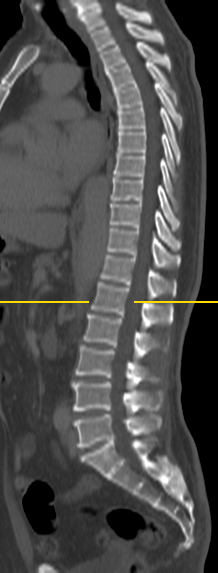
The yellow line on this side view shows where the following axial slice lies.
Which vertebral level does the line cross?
Level: L1.
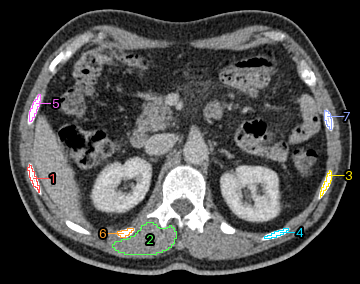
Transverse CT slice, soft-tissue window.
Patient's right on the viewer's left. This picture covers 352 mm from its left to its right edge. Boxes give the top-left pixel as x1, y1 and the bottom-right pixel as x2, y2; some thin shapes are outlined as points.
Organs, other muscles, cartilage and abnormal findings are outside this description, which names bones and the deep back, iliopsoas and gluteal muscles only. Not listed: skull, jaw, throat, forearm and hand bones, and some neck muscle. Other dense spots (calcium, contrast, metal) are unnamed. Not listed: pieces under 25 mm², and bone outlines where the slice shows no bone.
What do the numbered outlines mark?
1: right 10th rib
2: right deep back muscles
3: left 10th rib
4: left 11th rib
5: right 9th rib
6: right 12th rib
7: left 9th rib
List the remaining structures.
L1 vertebra: x1=147 y1=165 x2=211 y2=230
Left 8th rib: x1=303 y1=70 x2=314 y2=83
Left 12th rib: x1=221 y1=224 x2=234 y2=232
Right 11th rib: x1=66 y1=221 x2=86 y2=232
Left deep back muscles: x1=186 y1=224 x2=248 y2=257
Right psoas: x1=152 y1=194 x2=156 y2=201